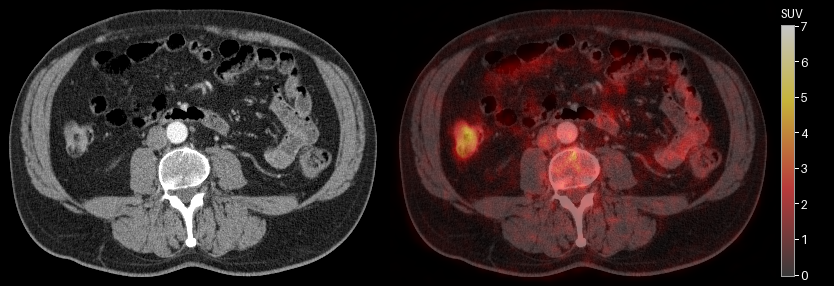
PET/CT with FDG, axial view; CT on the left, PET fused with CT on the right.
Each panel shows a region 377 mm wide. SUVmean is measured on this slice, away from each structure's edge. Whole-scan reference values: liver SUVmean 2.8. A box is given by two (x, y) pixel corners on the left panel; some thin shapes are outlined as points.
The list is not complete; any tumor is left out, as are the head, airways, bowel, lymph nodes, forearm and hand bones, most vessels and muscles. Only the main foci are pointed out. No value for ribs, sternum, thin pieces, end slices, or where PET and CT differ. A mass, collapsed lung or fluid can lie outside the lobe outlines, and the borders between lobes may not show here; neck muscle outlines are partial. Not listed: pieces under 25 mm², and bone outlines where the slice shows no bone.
Abdomen.
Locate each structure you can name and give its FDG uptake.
| Structure | Location | Uptake |
|---|---|---|
| aorta | (167, 122)-(186, 143) | SUVmean 2.2, below the liver |
| inferior vena cava | (147, 127)-(166, 149) | SUVmean 2.2, below the liver |
| left deep back muscles | (196, 204)-(260, 254) | SUVmean 0.8 |
| right deep back muscles | (116, 210)-(183, 254) | SUVmean 0.7 |
| left psoas | (212, 148)-(243, 189) | SUVmean 0.8 |
| right psoas | (130, 148)-(155, 192) | SUVmean 0.7 |
| vertebra | (159, 148)-(209, 189) and outline (165, 195) (175, 196) (185, 208) (190, 206) (195, 196) (201, 196) (201, 204) (194, 208) (191, 215) (191, 232) (195, 241) (192, 246) (185, 241) (189, 235) (184, 216) (177, 207) (172, 206) | SUVmean 2.3 |
There is also increased uptake at (75, 129)-(81, 139) (peak SUV 4.7 in this picture), outside the named organs.